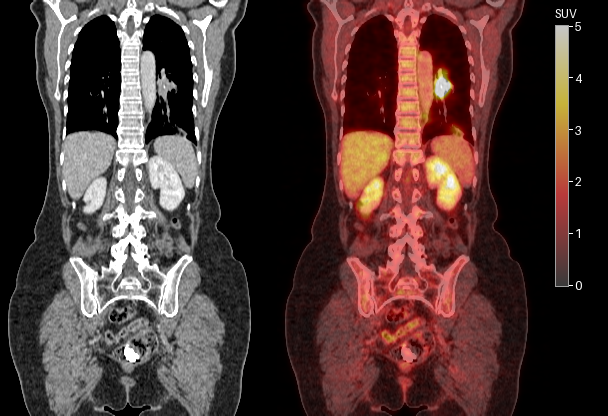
18F-FDG PET/CT, coronal reformat; left: CT; right: fused PET/CT.
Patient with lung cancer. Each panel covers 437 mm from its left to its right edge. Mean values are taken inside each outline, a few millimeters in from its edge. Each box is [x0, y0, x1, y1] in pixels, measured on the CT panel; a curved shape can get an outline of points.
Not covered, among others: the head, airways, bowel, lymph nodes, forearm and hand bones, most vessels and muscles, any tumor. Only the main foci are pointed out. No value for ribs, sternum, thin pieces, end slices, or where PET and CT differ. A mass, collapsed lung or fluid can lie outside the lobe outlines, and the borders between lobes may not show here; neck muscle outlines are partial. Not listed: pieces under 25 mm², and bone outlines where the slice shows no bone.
The plane lies in the back part of the trunk.
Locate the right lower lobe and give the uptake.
At [66, 58, 119, 138]; SUVmean 0.8, well below the liver.
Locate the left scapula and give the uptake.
Outline 207,15 210,15 210,20 206,26 206,29 204,30 204,57 206,60 206,65 211,71 211,76 209,89 207,92 206,104 203,106 202,92 205,83 203,57 204,37 202,35 202,30 193,21 195,19 197,21 201,21 and [210, 0, 226, 6]; SUVmean 1.2.
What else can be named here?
Right kidney: [83, 176, 105, 213]; SUVmean 3.4, above the liver
Right gluteus medius: [63, 262, 80, 303]; SUVmean 0.7
Sacrum: [93, 264, 166, 312]; SUVmean 1.6
Vertebrae (parts of 17 levels): [127, 0, 135, 8] and [144, 4, 151, 10] and [120, 7, 141, 18] and [118, 17, 126, 27] and [134, 17, 140, 27] and [120, 32, 139, 46] and [121, 47, 138, 59] and [121, 60, 138, 72] and [121, 73, 138, 85] and [120, 86, 140, 98] and [118, 101, 142, 113] and [116, 116, 143, 130] and [116, 131, 143, 147] and [116, 150, 145, 164] and [118, 169, 124, 179] and [135, 169, 141, 179] and [115, 189, 123, 201] and [135, 189, 143, 200] and outline 118,204 121,204 123,213 129,217 134,213 138,204 146,212 153,212 154,216 146,216 145,218 141,216 138,219 137,235 134,233 131,222 127,223 123,233 119,235 118,217 110,216 109,218 104,218 105,214 114,212 and [112, 225, 117, 235] and outline 139,225 142,225 145,230 145,235 139,238 139,254 137,254 134,245 129,241 125,245 121,256 118,256 116,244 119,240 126,238 128,234 136,238 and [132, 244, 147, 263] and outline 112,245 114,247 116,257 123,257 124,255 126,255 126,258 124,259 124,261 121,262 120,265 116,265 116,259 111,254; SUVmean 2.5
Left upper lobe: [143, 15, 192, 78]; SUVmean 0.7, well below the liver
Left gluteus maximus: [160, 294, 223, 415]; SUVmean 0.8
Right gluteus maximus: [41, 290, 96, 413]; SUVmean 0.8
Left ilium: outline 183,255 189,255 192,259 184,266 179,275 178,284 176,285 176,304 178,305 176,312 173,316 166,316 164,312 160,314 160,305 163,301 163,294 168,280 167,274; SUVmean 1.8
Left gluteus medius: [179, 262, 199, 304]; SUVmean 0.7
Left kidney: [148, 156, 184, 209]; SUVmean 3.7, above the liver
Aorta: [140, 51, 155, 111]; SUVmean 2.2, below the liver
Right ilium: [69, 257, 96, 316]; SUVmean 1.9
Right ribs: [90, 9, 98, 14] and [110, 15, 116, 20] and [74, 28, 80, 35] and [117, 30, 120, 36] and [68, 45, 72, 53] and [65, 62, 70, 70] and [64, 75, 68, 83] and [63, 90, 67, 100] and [64, 107, 67, 115] and [62, 127, 65, 138] and [60, 152, 62, 164] and [62, 180, 64, 188] and [73, 202, 74, 207]
Left lower lobe: [168, 71, 195, 143] and [146, 103, 173, 141] and [161, 103, 166, 121] and [156, 62, 162, 66]; SUVmean 0.9, well below the liver
Liver: [63, 133, 114, 198]; SUVmean 2.9
Spleen: [153, 137, 196, 188]; SUVmean 2.3, below the liver
Right scapula: outline 44,0 60,0 58,8 62,16 65,19 73,15 75,17 74,20 65,24 59,37 58,98 55,96 55,90 58,76 58,36 61,24 57,15; SUVmean 0.9
Right upper lobe: [71, 15, 119, 74]; SUVmean 0.6, well below the liver
Right deep back muscles: [112, 0, 126, 12]
Left deep back muscles: [135, 0, 150, 6]
Left ribs: [158, 7, 178, 18] and [143, 17, 147, 23] and [182, 26, 188, 33] and [139, 30, 142, 36] and [188, 41, 192, 48] and [191, 56, 195, 65] and [193, 73, 196, 81] and [193, 90, 196, 98] and [193, 107, 195, 115] and [194, 127, 198, 138] and [198, 152, 200, 162] and [196, 176, 198, 186] and [188, 204, 189, 209]
Increased uptake in or close to the left kidney lies at [157, 163, 167, 173] and [169, 176, 177, 188]; brightest of these: peak above SUV 5, the top of the scale. On PET there is increased uptake at [98, 184, 100, 186], in or next to the right kidney (peak SUV 4.6 in this picture).
Focal uptake in the chest, left of the midline, next to the left lower lobe and the aorta, at [158, 77, 173, 96]: peak above SUV 5, the top of the scale.